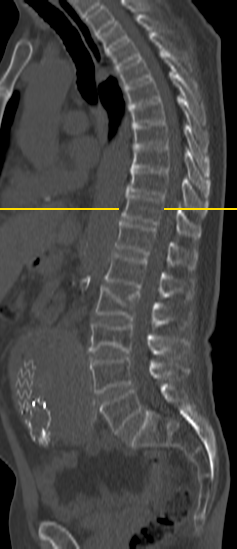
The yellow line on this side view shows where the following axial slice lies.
The slice is at T11.
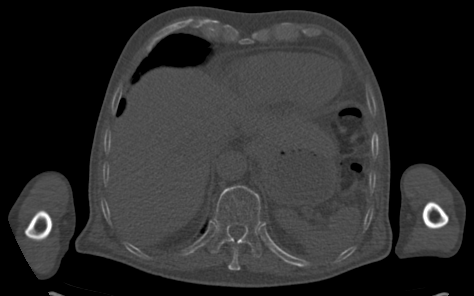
CT, axial slice, bone window.
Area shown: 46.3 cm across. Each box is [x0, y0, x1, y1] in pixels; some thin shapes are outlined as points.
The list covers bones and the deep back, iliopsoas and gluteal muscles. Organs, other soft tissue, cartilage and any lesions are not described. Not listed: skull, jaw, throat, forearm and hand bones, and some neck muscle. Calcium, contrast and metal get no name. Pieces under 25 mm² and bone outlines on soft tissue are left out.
The part of T10 is at [228, 247, 240, 269]. T11 vertebra at [208, 185, 261, 256]. Left 6th rib at [367, 88, 375, 116]. Left 7th rib: [371, 133, 377, 157]. The left 8th rib is at [369, 173, 374, 191]. Left 9th rib: [363, 209, 372, 230]. The left 10th rib is at [334, 247, 354, 261]. Left 11th rib at outline 263,223 265,223 266,234 274,245 307,263 304,265 289,263 272,251 258,230. The right 6th rib is at [112, 87, 121, 113]. Right 7th rib at [105, 131, 110, 153]. Right 8th rib at [104, 163, 109, 185]. Right 9th rib at [102, 200, 110, 223]. Right 10th rib at [125, 244, 149, 258]. Right 11th rib: [183, 220, 216, 253]. The sternum is at [240, 38, 252, 43]. Left humerus at [422, 201, 448, 229]. Right humerus: [25, 209, 52, 240]. Left deep back muscles at [241, 251, 286, 273]. Right deep back muscles: [181, 250, 229, 267].